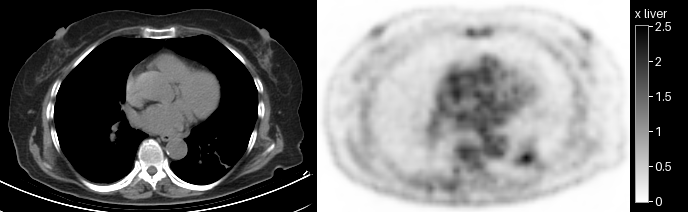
[18F]FDG PET/CT, axial slice; CT on the left, PET in inverted gray scale on the right.
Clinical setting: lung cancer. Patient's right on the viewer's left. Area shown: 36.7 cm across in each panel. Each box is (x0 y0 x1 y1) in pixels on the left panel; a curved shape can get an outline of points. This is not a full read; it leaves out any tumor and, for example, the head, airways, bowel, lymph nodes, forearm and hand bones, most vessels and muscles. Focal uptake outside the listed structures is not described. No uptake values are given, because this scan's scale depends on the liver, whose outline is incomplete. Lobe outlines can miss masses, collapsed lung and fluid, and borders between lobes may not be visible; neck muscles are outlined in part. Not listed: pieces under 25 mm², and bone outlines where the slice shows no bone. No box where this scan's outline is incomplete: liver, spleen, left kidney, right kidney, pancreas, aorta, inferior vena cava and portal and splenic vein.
The slice passes through the chest.
On this slice:
- Lower lobe of the left lung: (171 124 252 183)
- Lower lobe of the right lung: (54 104 146 182)
- Middle lobe of the right lung: (57 57 135 119)
- Upper lobe of the left lung: (166 36 257 127)
- Upper lobe of the right lung: (80 38 162 64)
- Heart muscle: (176 69 219 116)
- Left atrium: (139 101 188 132)
- Right atrium: (124 68 137 100)
- Left ventricle: (185 80 208 107)
- Right ventricle: (155 54 190 82)
- Left paraspinal muscles: (158 180 183 195)
- Right paraspinal muscles: (126 181 149 193)
- Sternum: (145 28 173 38)
- Vertebrae (parts of two levels): (131 141 164 183) and (143 176 164 186)
- Right ribs: (74 47 93 66) and (51 81 59 96) and (47 105 52 119) and (52 130 59 151) and outline 137,161 140,166 139,171 130,182 122,187 98,191 84,183 99,187 117,184 132,172
- Left ribs: (230 49 244 63) and (255 79 262 92) and (258 103 263 117) and (247 131 256 152) and outline 166,160 170,171 177,178 188,184 206,186 219,182 206,189 181,186 167,175 163,168